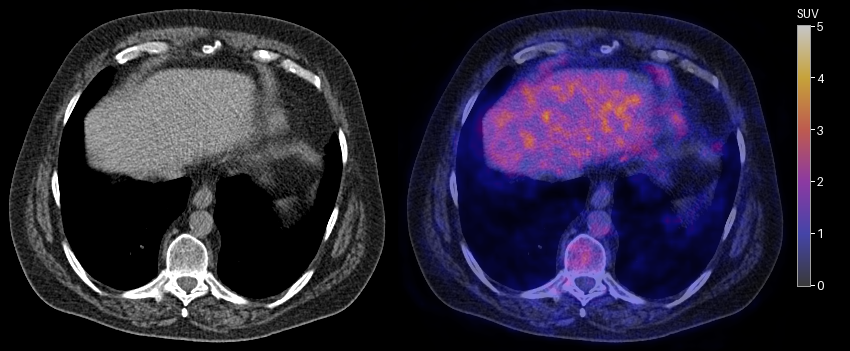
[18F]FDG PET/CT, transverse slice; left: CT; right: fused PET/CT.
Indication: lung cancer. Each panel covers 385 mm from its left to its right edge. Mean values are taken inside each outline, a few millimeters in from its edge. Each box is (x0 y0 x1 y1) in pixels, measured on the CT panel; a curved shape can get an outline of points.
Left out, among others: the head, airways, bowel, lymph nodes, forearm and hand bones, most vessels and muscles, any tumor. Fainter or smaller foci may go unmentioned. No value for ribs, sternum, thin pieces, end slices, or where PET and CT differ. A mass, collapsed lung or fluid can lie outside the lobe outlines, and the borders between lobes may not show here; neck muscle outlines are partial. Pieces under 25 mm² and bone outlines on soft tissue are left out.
Level of the lung bases and upper abdomen.
Liver (85 70 254 177): mean SUV 2.0. Lower lobe of the left lung (214 155 341 297): mean SUV 0.4, well below the liver. The lower lobe of the right lung is at (58 122 190 289), mean SUV 0.4, well below the liver. Middle lobe of the right lung: outline 106,68 113,68 113,72 104,94 88,108 81,121 71,123 69,119 75,105. Upper lobe of the left lung: (326 135 341 157). Heart muscle: (268 113 288 134). Aorta (189 210 213 235): mean SUV 1.3, below the liver. IVC, (152 158 184 180), mean SUV 1.4, below the liver. The left paraspinal muscles are at (191 299 242 324), mean SUV 0.7. The right paraspinal muscles are at (128 298 178 318), mean SUV 0.7. Vertebrae (parts of three levels), (155 235 207 300) and (171 290 205 304) and (182 309 187 315), mean SUV 1.6. Right ribs at (63 95 79 124) and (52 173 59 207) and outline 65,245 77,263 81,265 88,280 101,294 92,289 72,268 71,262 66,255 and outline 163,272 166,279 152,296 128,297 125,295 132,290 149,285. Left ribs: (339 130 347 164) and (325 208 336 240) and (266 272 311 308) and outline 208,273 226,290 245,299 246,302 236,302 220,297 206,281.